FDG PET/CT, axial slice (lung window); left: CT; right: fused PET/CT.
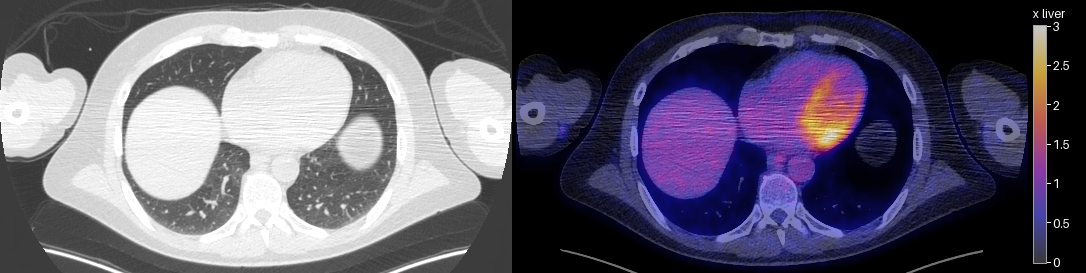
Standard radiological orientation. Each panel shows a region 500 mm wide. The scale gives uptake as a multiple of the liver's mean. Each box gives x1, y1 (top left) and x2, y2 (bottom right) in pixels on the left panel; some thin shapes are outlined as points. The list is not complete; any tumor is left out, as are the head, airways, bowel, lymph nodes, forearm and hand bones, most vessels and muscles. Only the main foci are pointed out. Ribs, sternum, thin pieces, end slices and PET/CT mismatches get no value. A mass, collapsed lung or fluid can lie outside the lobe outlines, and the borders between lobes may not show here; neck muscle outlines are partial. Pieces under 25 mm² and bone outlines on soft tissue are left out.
Lower chest and upper abdomen.
On this slice:
Liver: x1=129 y1=90 x2=217 y2=195; here 1.0 times the whole liver's mean
Left lower lobe: x1=287 y1=112 x2=397 y2=229; mean uptake 0.2 times the liver's
Right lower lobe: outline 127,115 131,115 131,119 126,135 126,162 135,180 153,195 175,198 194,190 209,166 218,138 248,153 248,169 240,178 237,206 223,225 206,234 179,234 159,225 147,214 124,174 123,117; mean uptake 0.4 times the liver's
Right middle lobe: x1=123 y1=44 x2=261 y2=119; mean uptake 0.2 times the liver's
Left upper lobe: outline 321,46 340,50 374,67 389,90 395,116 368,111 347,120 353,80 345,64; mean uptake 0.2 times the liver's
Myocardium: outline 318,59 333,59 345,68 350,78 350,98 344,118 327,140 316,146 298,147 294,142 316,136 337,112 343,92 340,71 328,64 318,67 308,78 299,98 280,114 276,123 272,113 288,95 298,76; mean uptake 1.5 times the liver's
Left atrium: x1=260 y1=127 x2=291 y2=146; mean uptake 1.1 times the liver's
Right atrium: x1=223 y1=85 x2=270 y2=141; mean uptake 1.0 times the liver's
Left ventricle: x1=277 y1=65 x2=342 y2=141; mean uptake 1.7 times the liver's
Right ventricle: x1=244 y1=51 x2=317 y2=115; mean uptake 0.9 times the liver's
Aorta: x1=273 y1=156 x2=298 y2=182; mean uptake 1.0 times the liver's
Left deep back muscles: x1=271 y1=230 x2=314 y2=250; mean uptake 0.4 times the liver's
Right deep back muscles: x1=220 y1=230 x2=262 y2=252; mean uptake 0.4 times the liver's
Left humerus: x1=480 y1=117 x2=503 y2=141; mean uptake 0.2 times the liver's
Right humerus: x1=3 y1=101 x2=29 y2=124; mean uptake 0.2 times the liver's
Sternum: x1=239 y1=33 x2=269 y2=46
Vertebrae (parts of two levels): x1=240 y1=174 x2=291 y2=234 and x1=261 y1=230 x2=268 y2=244; mean uptake 0.7 times the liver's
Right ribs: x1=157 y1=48 x2=170 y2=60 and x1=118 y1=82 x2=130 y2=104 and x1=115 y1=127 x2=120 y2=155 and outline 121,182 130,188 134,198 145,213 148,224 153,229 146,226 135,214 124,195 and outline 241,205 245,215 231,233 214,240 201,241 204,235 227,223
Left ribs: x1=340 y1=41 x2=357 y2=57 and x1=388 y1=74 x2=399 y2=103 and x1=397 y1=128 x2=405 y2=160 and outline 391,188 390,197 384,209 370,224 363,227 368,221 368,215 372,208 and outline 282,203 297,218 320,228 327,235 318,237 295,229 281,215